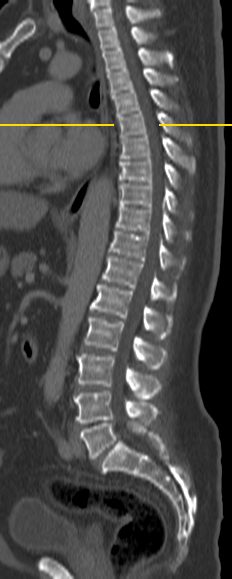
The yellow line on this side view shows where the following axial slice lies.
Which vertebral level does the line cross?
Level: T6.
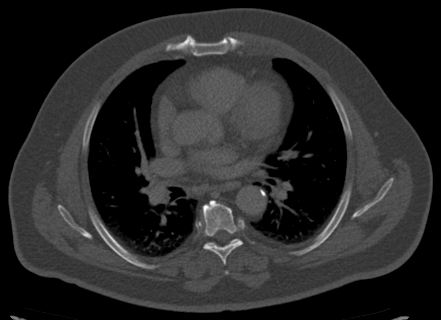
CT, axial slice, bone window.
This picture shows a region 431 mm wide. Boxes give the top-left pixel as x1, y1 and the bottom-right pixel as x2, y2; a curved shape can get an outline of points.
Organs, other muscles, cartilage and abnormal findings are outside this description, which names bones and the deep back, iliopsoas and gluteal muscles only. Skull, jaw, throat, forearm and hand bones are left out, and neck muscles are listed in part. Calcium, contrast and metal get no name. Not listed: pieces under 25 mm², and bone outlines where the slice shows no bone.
| Structure | Location |
|---|---|
| T6 | x1=203 y1=202 x2=236 y2=235 and outline 235,239 239,239 242,243 235,246 225,256 225,263 216,252 203,248 208,242 215,246 227,246 |
| left rib 5 | x1=331 y1=92 x2=351 y2=138 |
| left rib 6 | outline 348,190 350,194 344,214 333,231 318,246 299,255 292,254 291,252 298,252 314,243 315,238 331,221 |
| right rib 5 | x1=81 y1=107 x2=97 y2=152 |
| right rib 6 | outline 89,212 96,216 108,234 126,252 136,256 138,261 157,266 143,268 121,257 101,237 |
| right rib 7 | x1=197 y1=223 x2=200 y2=234 |
| sternum | x1=192 y1=40 x2=226 y2=55 |
| left scapula | x1=353 y1=178 x2=392 y2=216 |
| right scapula | x1=58 y1=205 x2=91 y2=237 |
| left paraspinal muscles | x1=229 y1=249 x2=267 y2=274 |
| right paraspinal muscles | x1=182 y1=252 x2=221 y2=277 |